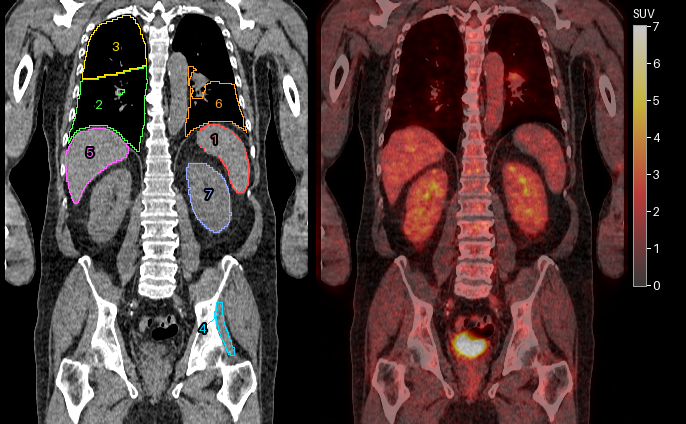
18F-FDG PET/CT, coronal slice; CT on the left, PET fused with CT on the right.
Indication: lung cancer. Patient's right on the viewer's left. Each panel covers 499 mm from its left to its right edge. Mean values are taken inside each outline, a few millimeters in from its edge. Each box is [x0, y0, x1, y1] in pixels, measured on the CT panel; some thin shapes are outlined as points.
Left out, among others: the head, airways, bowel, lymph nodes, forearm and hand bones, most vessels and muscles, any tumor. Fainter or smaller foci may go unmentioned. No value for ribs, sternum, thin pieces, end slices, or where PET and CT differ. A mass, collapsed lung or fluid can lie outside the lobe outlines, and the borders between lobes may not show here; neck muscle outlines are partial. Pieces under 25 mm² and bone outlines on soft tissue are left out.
The plane lies in the back part of the trunk.
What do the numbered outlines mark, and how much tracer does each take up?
1: spleen, SUVmean 1.7, below the liver
2: right lower lobe, SUVmean 0.7, well below the liver
3: right upper lobe, SUVmean 0.6, well below the liver
4: left gluteus minimus, SUVmean 1.0
5: liver, SUVmean 2.4
6: left lower lobe, SUVmean 0.6, well below the liver
7: left kidney, SUVmean 2.7, similar to the liver
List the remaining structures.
Urinary bladder: [142, 341, 164, 355]; peak above SUV 7, the top of the scale
Right kidney: [87, 169, 130, 241]; SUVmean 2.9, above the liver
Left upper lobe: [172, 15, 234, 83]; SUVmean 0.6, well below the liver
Aorta: [167, 53, 187, 134]; SUVmean 1.8, below the liver
Left deep back muscles: [163, 0, 181, 8]; SUVmean 1.0
Right deep back muscles: [134, 0, 154, 10]; SUVmean 1.1
Left gluteus medius: [223, 266, 257, 355]; SUVmean 0.9
Right gluteus medius: [51, 265, 86, 365]; SUVmean 1.1
Right gluteus minimus: outline 90,300 93,300 97,311 93,335 82,352 73,357 68,357 76,350 82,339; SUVmean 1.0
Left psoas: [175, 193, 196, 269]; SUVmean 0.9
Left iliopsoas: [194, 270, 219, 297]; SUVmean 0.8
Right psoas: [117, 197, 140, 275]; SUVmean 0.9
Right iliopsoas: [94, 270, 118, 299]; SUVmean 0.7
Left ilium and acetabulum: outline 224,255 232,257 237,264 232,264 229,268 224,284 215,298 213,325 220,344 217,348 208,350 205,353 206,363 203,369 197,369 190,374 186,374 192,343 197,333 195,304 216,292 222,277 221,261; SUVmean 1.3
Left inferior pubic (ischiopubic) ramus and ischium: [172, 383, 182, 397]
Right ilium, acetabulum and ischium: outline 83,255 89,257 90,273 97,292 115,306 114,333 119,345 121,365 123,366 126,380 134,386 137,392 133,399 129,395 129,388 126,383 115,370 106,367 104,356 92,344 98,320 98,306 86,279 83,266 79,262 80,257; SUVmean 1.3
Sacrum: [138, 281, 173, 297]; SUVmean 1.7
Left femur: [202, 343, 255, 421]; SUVmean 0.9
Right femur: [56, 358, 92, 423] and [92, 345, 106, 365]; SUVmean 1.0
Left humerus: [283, 75, 298, 117]; SUVmean 0.7
Right humerus: [13, 54, 31, 102]; SUVmean 0.6
Left scapula: outline 225,0 241,0 238,4 240,16 243,19 251,19 253,23 252,27 241,29 236,9; SUVmean 0.8
Right scapula: outline 60,0 73,0 74,2 79,2 80,4 82,2 93,2 94,0 100,1 96,1 95,3 84,3 81,7 77,8 70,19 68,27 65,27 64,25 57,25 54,22 55,13 57,15 63,15 65,12 65,8; SUVmean 0.9
Vertebrae (parts of 17 levels): [153, 2, 163, 10] and [133, 6, 153, 22] and [161, 6, 180, 22] and [149, 23, 168, 42] and [149, 43, 167, 55] and [149, 56, 167, 70] and [149, 69, 164, 83] and [151, 84, 162, 97] and [147, 98, 162, 112] and [149, 113, 164, 127] and [148, 128, 167, 142] and [145, 143, 168, 157] and [145, 159, 171, 175] and [143, 178, 173, 194] and [141, 199, 176, 215] and [143, 221, 174, 237] and [142, 242, 176, 260] and [140, 263, 176, 282]; SUVmean 1.9
Right ribs: outline 130,6 135,11 134,16 131,12 124,12 123,14 116,14 115,16 110,16 108,18 108,15 111,15 113,11 117,11 118,9 126,9 and [86, 24, 93, 31] and [143, 24, 147, 31] and [82, 36, 87, 42] and [79, 49, 84, 57] and [77, 64, 81, 74] and [73, 86, 79, 98] and [69, 109, 74, 121] and [63, 133, 67, 143] and [61, 163, 64, 173] and [63, 199, 65, 207]
Left ribs: [180, 6, 203, 14] and [214, 17, 222, 23] and [168, 24, 173, 31] and [222, 30, 229, 37] and [226, 41, 231, 50] and [230, 56, 235, 68] and [235, 75, 240, 87] and [239, 96, 243, 108] and [246, 120, 249, 130] and [250, 144, 253, 157] and [247, 189, 249, 196]
Increased uptake in or close to the urinary bladder lies at [137, 332, 170, 357]; peak above SUV 7, the top of the scale. On PET there is increased uptake at [194, 167, 196, 170], [203, 178, 208, 183] and [208, 188, 210, 194], in or next to the left kidney (highest among them: peak SUV 4.8 in this picture). On PET there is increased uptake at [108, 193, 112, 198] and [114, 184, 120, 190], in or next to the right kidney (brightest of these: peak SUV 5.0 in this picture).